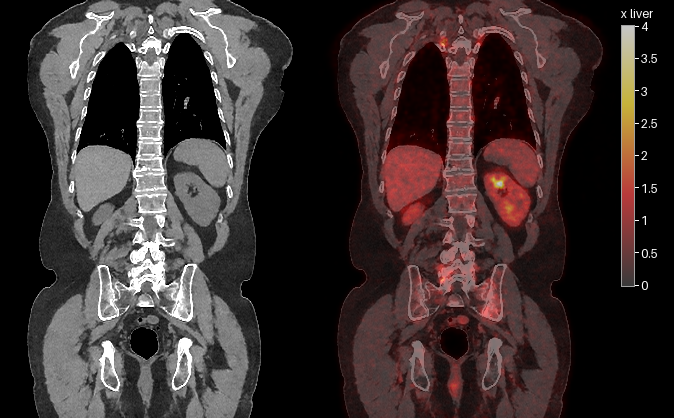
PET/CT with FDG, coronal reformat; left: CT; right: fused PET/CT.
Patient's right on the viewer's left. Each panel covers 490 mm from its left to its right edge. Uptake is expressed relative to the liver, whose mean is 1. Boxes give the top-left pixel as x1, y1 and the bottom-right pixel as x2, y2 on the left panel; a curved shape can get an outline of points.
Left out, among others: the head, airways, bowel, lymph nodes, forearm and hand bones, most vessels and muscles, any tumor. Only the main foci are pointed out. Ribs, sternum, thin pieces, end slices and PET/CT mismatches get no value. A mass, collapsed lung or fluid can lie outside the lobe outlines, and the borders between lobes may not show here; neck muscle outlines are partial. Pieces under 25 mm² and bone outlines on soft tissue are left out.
The plane lies in the back part of the trunk.
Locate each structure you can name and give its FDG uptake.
The left kidney is at x1=174 y1=171 x2=219 y2=226, about 1.4 x liver. Right kidney, x1=92 y1=203 x2=112 y2=223, about 1.4 x liver. The liver is at x1=75 y1=144 x2=130 y2=211, here 1.0 times the whole liver's mean. The lower lobe of the left lung is at x1=162 y1=59 x2=225 y2=153, about 0.2 x liver. Lower lobe of the right lung x1=76 y1=45 x2=138 y2=159: about 0.2 x liver. The upper lobe of the left lung is at x1=169 y1=33 x2=204 y2=60, about 0.2 x liver. The upper lobe of the right lung is at x1=115 y1=43 x2=122 y2=45. Spleen, x1=173 y1=138 x2=227 y2=185, about 0.8 x liver. Left paraspinal muscles x1=154 y1=14 x2=172 y2=37 and x1=172 y1=260 x2=178 y2=263: about 0.4 x liver. Right paraspinal muscles x1=128 y1=14 x2=147 y2=42 and x1=108 y1=252 x2=129 y2=271: about 0.4 x liver. Left gluteus maximus x1=204 y1=298 x2=245 y2=417: about 0.2 x liver. Right gluteus maximus, x1=44 y1=294 x2=87 y2=417, about 0.3 x liver. Left gluteus medius, x1=194 y1=272 x2=214 y2=334, about 0.2 x liver. Right gluteus medius, x1=86 y1=269 x2=99 y2=321, about 0.2 x liver. Left psoas muscle, x1=167 y1=195 x2=181 y2=237, about 0.3 x liver. The right psoas muscle is at x1=123 y1=196 x2=133 y2=217, about 0.2 x liver. Left iliac bone, x1=174 y1=263 x2=196 y2=321, about 0.8 x liver. Left pelvic bone, x1=172 y1=337 x2=191 y2=388, about 0.2 x liver. The right iliac bone is at x1=97 y1=264 x2=116 y2=319, about 0.5 x liver. The right pelvic bone is at x1=99 y1=340 x2=119 y2=389, about 0.3 x liver. The sacrum is at x1=151 y1=280 x2=178 y2=314 and x1=113 y1=280 x2=139 y2=314 and x1=137 y1=295 x2=154 y2=306, about 0.5 x liver. Left scapula, outline 210,8 216,8 219,10 218,12 212,13 208,19 211,24 222,29 226,36 227,50 234,58 233,64 229,67 226,53 226,40 222,31 219,28 212,27 201,15 191,12 191,9 195,11 204,11, about 0.4 x liver. The right scapula is at outline 88,13 98,15 112,13 110,17 101,20 96,30 87,34 81,41 78,68 75,70 74,77 72,77 69,66 78,57 79,41 82,36 94,29 97,24 96,20 88,17, about 0.4 x liver. Vertebrae (parts of 17 levels), x1=148 y1=14 x2=152 y2=22 and x1=148 y1=26 x2=152 y2=32 and x1=163 y1=28 x2=169 y2=37 and x1=130 y1=30 x2=135 y2=37 and x1=141 y1=35 x2=160 y2=44 and x1=137 y1=44 x2=160 y2=53 and x1=139 y1=60 x2=160 y2=75 and x1=139 y1=78 x2=159 y2=92 and x1=139 y1=93 x2=160 y2=107 and x1=137 y1=108 x2=161 y2=122 and x1=137 y1=124 x2=161 y2=138 and x1=137 y1=141 x2=161 y2=154 and x1=133 y1=156 x2=163 y2=170 and x1=133 y1=171 x2=165 y2=189 and x1=136 y1=194 x2=166 y2=212 and x1=155 y1=214 x2=164 y2=226 and x1=129 y1=217 x2=142 y2=227 and x1=132 y1=230 x2=140 y2=242 and outline 158,232 165,239 172,239 173,242 171,244 159,242 157,245 157,258 155,259 151,256 151,250 148,247 143,257 134,262 136,250 142,246 142,243 155,243 156,233 and x1=129 y1=250 x2=134 y2=261 and outline 161,250 164,253 164,263 159,265 157,273 151,272 150,268 145,267 135,276 132,274 131,269 138,267 147,258 153,264 159,262 158,258 and outline 160,265 162,265 164,269 164,274 157,280 157,283 153,284 150,279 143,279 141,282 137,283 134,279 141,277 144,274 150,273 157,275 and x1=127 y1=270 x2=130 y2=276, about 0.7 x liver. Right ribs at x1=126 y1=44 x2=135 y2=50 and x1=93 y1=53 x2=104 y2=64 and x1=136 y1=58 x2=140 y2=68 and x1=87 y1=71 x2=94 y2=82 and x1=83 y1=88 x2=90 y2=99 and x1=81 y1=106 x2=86 y2=118 and x1=75 y1=129 x2=80 y2=140 and x1=71 y1=151 x2=75 y2=162 and x1=69 y1=181 x2=72 y2=192 and x1=77 y1=212 x2=81 y2=217. Left ribs: outline 177,26 187,26 188,28 198,31 202,35 204,42 196,35 187,32 177,32 170,35 170,30 and x1=162 y1=44 x2=169 y2=53 and x1=204 y1=51 x2=212 y2=64 and x1=160 y1=58 x2=164 y2=68 and x1=211 y1=73 x2=216 y2=83 and x1=214 y1=89 x2=219 y2=100 and x1=218 y1=109 x2=223 y2=120 and x1=224 y1=131 x2=229 y2=144 and x1=227 y1=155 x2=232 y2=168 and x1=227 y1=185 x2=231 y2=197 and x1=218 y1=215 x2=221 y2=222.
On PET there is increased uptake at x1=181 y1=176 x2=194 y2=188 and x1=195 y1=206 x2=201 y2=212, in or next to the left kidney (brightest of these: peak above the display maximum of 4 x liver).
A focus of increased uptake lies in the chest, right of the midline, next to a right rib and the right paraspinal muscles, at x1=129 y1=38 x2=136 y2=45; up to 2.0 x liver.